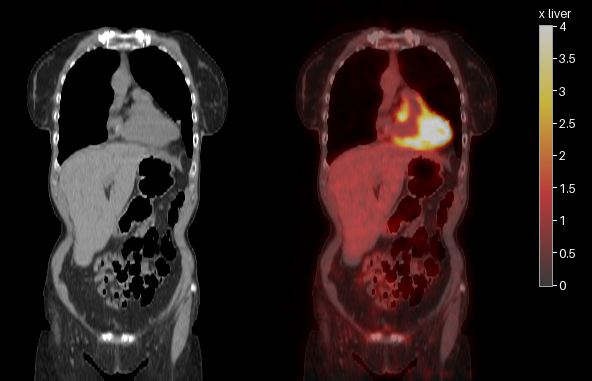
[18F]FDG PET/CT, coronal view; left: CT; right: fused PET/CT.
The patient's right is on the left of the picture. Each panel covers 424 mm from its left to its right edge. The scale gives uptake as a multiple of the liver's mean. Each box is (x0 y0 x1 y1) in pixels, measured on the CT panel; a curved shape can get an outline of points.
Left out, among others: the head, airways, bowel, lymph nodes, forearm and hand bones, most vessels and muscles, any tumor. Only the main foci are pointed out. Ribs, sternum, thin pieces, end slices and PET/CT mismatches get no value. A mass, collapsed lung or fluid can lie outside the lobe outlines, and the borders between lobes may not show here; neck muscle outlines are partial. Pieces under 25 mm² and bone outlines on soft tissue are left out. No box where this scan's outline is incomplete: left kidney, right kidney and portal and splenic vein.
The plane lies in the front part of the trunk.
| Structure | Location | Uptake |
|---|---|---|
| liver | (59 144 153 264) | here 1.0 times the whole liver's mean |
| left lower lobe | (184 128 192 143) and (187 150 191 155) | - |
| right lower lobe | (58 141 90 161) | - |
| right middle lobe | (59 100 108 143) | mean uptake 0.1 times the liver's |
| left upper lobe | (130 47 191 130) and (186 141 192 152) | mean uptake 0.2 times the liver's |
| right upper lobe | (61 50 118 102) | mean uptake 0.2 times the liver's |
| stomach | (117 153 174 233) | mean uptake 0.6 times the liver's |
| myocardium | (149 116 180 143) | peak over 4 x liver, where the scale ends |
| right atrium | (106 103 120 136) | mean uptake 0.8 times the liver's |
| left ventricle | (158 122 175 140) | over 4 x liver, where the scale ends |
| right ventricle | (119 97 162 146) | mean uptake 1.7 times the liver's |
| aorta | (111 66 130 96) | mean uptake 0.9 times the liver's |
| pulmonary artery | (132 87 148 96) | - |
| left iliopsoas | (179 306 184 318) | - |
| left pubic bone near the pubic tubercle | (122 334 132 343) | - |
| left ilium | (192 284 194 289) | - |
| right pubic bone near the pubic tubercle | (102 334 111 339) | - |
| sternum | (106 31 143 49) | - |
| right ribs | (71 62 74 68) and (61 75 64 83) and (56 94 60 102) and (54 112 58 121) and (53 134 58 143) | - |
| left ribs | (159 47 166 52) and (177 62 181 68) and (185 78 189 83) and (191 94 194 102) and (192 112 196 121) and (193 134 197 146) and (191 162 195 168) | - |